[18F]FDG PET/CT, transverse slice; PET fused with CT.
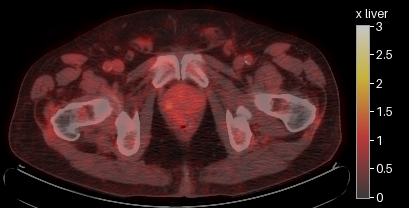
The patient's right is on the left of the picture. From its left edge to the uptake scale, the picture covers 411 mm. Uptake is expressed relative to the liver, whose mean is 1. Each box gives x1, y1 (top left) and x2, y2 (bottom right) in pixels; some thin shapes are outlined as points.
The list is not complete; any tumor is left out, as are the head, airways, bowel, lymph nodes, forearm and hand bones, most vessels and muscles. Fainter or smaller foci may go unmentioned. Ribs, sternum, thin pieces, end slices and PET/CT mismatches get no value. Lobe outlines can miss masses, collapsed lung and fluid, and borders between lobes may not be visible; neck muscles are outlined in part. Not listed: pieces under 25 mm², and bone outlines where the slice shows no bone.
The slice passes through the pelvis.
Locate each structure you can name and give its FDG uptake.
The left femoral artery is at x1=244 y1=55 x2=251 y2=64. Right femoral artery: x1=103 y1=62 x2=111 y2=70. Left femoral vein at x1=233 y1=57 x2=243 y2=67. The right femoral vein is at x1=112 y1=60 x2=123 y2=71. The left gluteus maximus is at x1=203 y1=137 x2=308 y2=183, mean uptake 0.3 times the liver's. The right gluteus maximus is at x1=54 y1=142 x2=168 y2=185, mean uptake 0.4 times the liver's. Left iliopsoas x1=255 y1=64 x2=283 y2=88: mean uptake 0.5 times the liver's. The right iliopsoas is at x1=81 y1=72 x2=104 y2=91, mean uptake 0.6 times the liver's. The left ischium is at x1=226 y1=109 x2=251 y2=151, mean uptake 0.5 times the liver's. The left pubic bone is at x1=181 y1=54 x2=208 y2=86, mean uptake 0.6 times the liver's. The right ischium is at x1=116 y1=113 x2=139 y2=155, mean uptake 0.5 times the liver's. Right pubic bone, x1=152 y1=55 x2=178 y2=87, mean uptake 0.6 times the liver's. Left femur x1=253 y1=91 x2=315 y2=131: mean uptake 0.3 times the liver's. The right femur is at x1=51 y1=95 x2=122 y2=140, mean uptake 0.3 times the liver's.